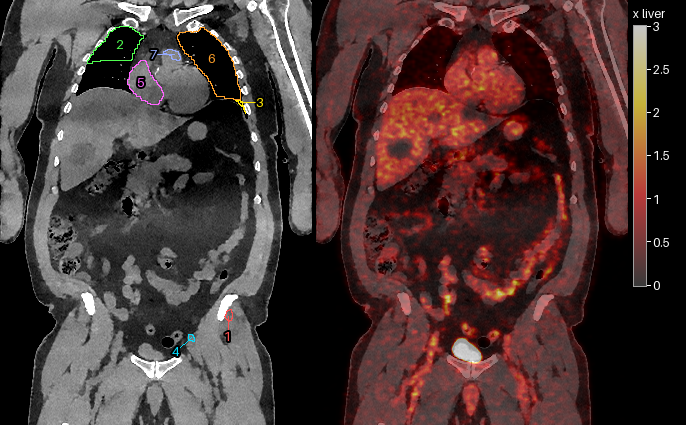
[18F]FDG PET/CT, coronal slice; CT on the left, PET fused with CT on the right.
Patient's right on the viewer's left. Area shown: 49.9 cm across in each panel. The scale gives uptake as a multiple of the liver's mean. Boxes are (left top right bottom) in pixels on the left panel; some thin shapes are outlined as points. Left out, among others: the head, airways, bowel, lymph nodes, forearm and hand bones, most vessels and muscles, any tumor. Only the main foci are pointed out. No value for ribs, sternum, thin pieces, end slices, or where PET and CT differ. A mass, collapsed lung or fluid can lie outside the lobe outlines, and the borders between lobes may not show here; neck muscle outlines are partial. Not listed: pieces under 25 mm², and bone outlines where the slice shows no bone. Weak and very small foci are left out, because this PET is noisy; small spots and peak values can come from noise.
The plane lies in the middle of the trunk.
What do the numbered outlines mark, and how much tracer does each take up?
1: left gluteus minimus
2: right upper lobe, mean uptake 0.3 times the liver's
3: left lower lobe
4: left external iliac or femoral artery
5: right atrium, mean uptake 1.1 times the liver's
6: left upper lobe, mean uptake 0.3 times the liver's
7: pulmonary artery, mean uptake 1.1 times the liver's
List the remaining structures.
Urinary bladder: (138 342 163 360); peak over 3 x liver, where the scale ends
Liver: outline 139,107 141,109 142,107 143,109 145,109 143,111 144,113 145,114 146,112 146,114 152,120 151,121 153,124 154,122 155,124 160,126 162,124 165,125 166,124 163,121 161,121 161,116 162,119 164,116 164,119 167,120 166,121 168,124 166,124 164,126 165,127 167,126 168,129 173,123 175,119 175,116 185,117 186,119 181,124 178,124 175,128 170,130 167,134 166,133 162,138 156,141 155,143 149,145 133,146 130,143 129,140 125,140 130,135 127,131 123,135 122,134 120,136 115,136 111,141 112,144 111,146 112,150 111,154 104,160 103,166 98,170 68,171 67,173 70,174 71,178 76,181 76,184 74,184 70,188 62,189 61,188 61,169 63,166 61,159 65,155 65,152 63,151 63,145 65,140 65,136 69,130 70,126 76,120 75,117 77,116 75,117 75,119 76,120 77,119 78,121 80,119 82,121 84,120 85,117 87,120 88,119 94,125 96,123 94,121 97,122 100,120 101,122 102,120 104,121 107,119 108,120 112,119 113,120 116,117 125,116 128,111 136,109 141,112 142,111 and (83 87 132 98) and (107 100 111 103); mean uptake on this slice 1.0 times the whole liver's mean
Right middle lobe: (77 61 130 93); mean uptake 0.3 times the liver's
Pancreas: outline 172,152 187,157 191,162 189,168 168,169 165,166 161,166 158,173 151,179 146,190 150,204 141,206 136,203 136,194 130,183 133,174 143,162 154,161 161,155 171,154; mean uptake 0.6 times the liver's
Stomach: (187 120 207 139); mean uptake 1.1 times the liver's
Myocardium: outline 180,66 196,67 206,79 208,85 206,100 198,109 190,113 178,113 169,108 164,93 165,85 168,87 174,103 183,109 196,104 200,99 202,82 195,74 188,71 178,76 171,75 171,71; mean uptake 0.7 times the liver's
Left ventricle: (165 72 201 108); mean uptake 1.1 times the liver's
Right ventricular outflow tract at its junction with the pulmonary artery: (162 54 180 69); mean uptake 1.0 times the liver's
Aorta: (155 67 164 79)
Right external iliac or femoral artery: (115 330 121 340)
Left external iliac or femoral vein: (186 341 195 356)
Right external iliac or femoral vein: (110 339 121 366)
Left gluteus medius: (235 321 243 333)
Left iliopsoas: (195 300 222 374); mean uptake 0.4 times the liver's
Right iliopsoas: (87 305 114 369); mean uptake 0.4 times the liver's
Left pubic bone: (155 354 181 379); mean uptake 0.7 times the liver's
Left ilium: (218 294 237 319); mean uptake 0.6 times the liver's
Right pubic bone: (130 354 153 378); mean uptake 0.6 times the liver's
Right ilium: (81 291 93 314); mean uptake 0.5 times the liver's
Left clavicle: (174 4 212 24); mean uptake 0.5 times the liver's
Right clavicle: (117 1 150 19); mean uptake 0.6 times the liver's
Right femur: (61 421 68 424)
Left humerus: outline 262,0 288,0 287,24 302,74 310,92 311,136 295,87 292,85 281,54 278,51 271,21 259,8; mean uptake 0.3 times the liver's
Left scapula: (248 0 256 9)
Right ribs: (122 17 136 26) and (107 26 114 33) and (96 40 101 46) and (82 54 89 60) and (77 67 84 74) and (71 84 76 93) and (63 102 70 111) and (58 131 62 139) and (54 157 58 165)
Left ribs: (186 20 202 31) and (210 30 217 35) and (223 42 229 49) and (232 56 238 63) and (236 71 242 78) and (241 86 246 94) and (244 104 249 114) and (251 132 256 141) and (255 161 259 170) and (254 195 260 201)
There is increased uptake outside the named organs at (180 289 187 295) and (129 295 133 301) (brightest of these: peak uptake 2.7 times the liver's mean).